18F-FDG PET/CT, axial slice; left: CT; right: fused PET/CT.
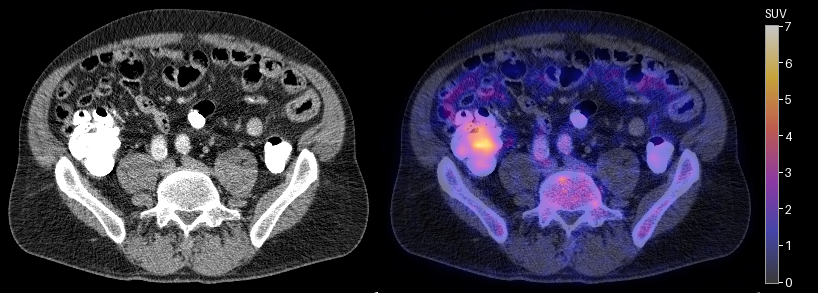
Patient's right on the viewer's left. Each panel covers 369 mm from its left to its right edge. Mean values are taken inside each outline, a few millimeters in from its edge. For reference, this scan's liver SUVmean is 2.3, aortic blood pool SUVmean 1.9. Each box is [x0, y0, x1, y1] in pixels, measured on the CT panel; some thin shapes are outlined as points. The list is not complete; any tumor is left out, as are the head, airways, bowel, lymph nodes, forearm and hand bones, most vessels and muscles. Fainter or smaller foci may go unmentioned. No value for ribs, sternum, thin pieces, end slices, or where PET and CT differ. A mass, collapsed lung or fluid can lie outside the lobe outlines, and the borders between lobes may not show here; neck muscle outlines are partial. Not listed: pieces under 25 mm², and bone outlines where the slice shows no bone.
Level of the iliac crests.
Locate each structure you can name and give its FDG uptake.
Structures:
- Left common iliac artery: [176, 135, 191, 153]
- Right common iliac artery: [152, 137, 166, 161]; SUVmean 1.9, below the liver
- Left common iliac vein: [183, 157, 208, 173]
- Right common iliac vein: [160, 160, 174, 174]
- Left deep back muscles: [193, 232, 249, 271]; SUVmean 0.6
- Right deep back muscles: [127, 229, 182, 270]; SUVmean 0.6
- Left gluteus medius: [273, 186, 316, 233]; SUVmean 0.5
- Right gluteus medius: outline 64,197 88,209 102,226 103,234 96,234 78,221 61,202; SUVmean 0.6
- Left psoas: [215, 149, 255, 197]; SUVmean 0.6
- Left iliacus: outline 290,165 292,165 291,176 285,187 268,204 256,210 256,203 267,191 283,181
- Right psoas: [116, 154, 157, 201]; SUVmean 0.7
- Right iliacus: [93, 191, 108, 202]
- Left ilium: outline 303,148 314,155 316,179 283,209 268,236 259,247 255,247 250,241 252,226 290,184; SUVmean 1.7
- Right ilium: outline 63,155 71,162 83,187 122,220 125,238 120,244 110,238 91,210 59,187 55,168; SUVmean 1.5
- Vertebra: [141, 171, 239, 234]; SUVmean 2.4
Further areas of uptake in the abdomen or pelvis: [89, 127, 112, 152]; peak SUV 6.2 in this picture.